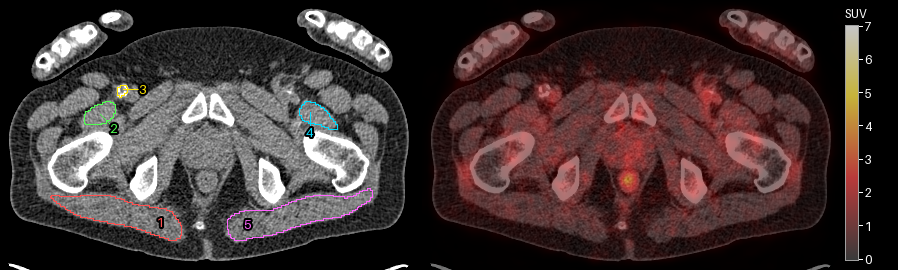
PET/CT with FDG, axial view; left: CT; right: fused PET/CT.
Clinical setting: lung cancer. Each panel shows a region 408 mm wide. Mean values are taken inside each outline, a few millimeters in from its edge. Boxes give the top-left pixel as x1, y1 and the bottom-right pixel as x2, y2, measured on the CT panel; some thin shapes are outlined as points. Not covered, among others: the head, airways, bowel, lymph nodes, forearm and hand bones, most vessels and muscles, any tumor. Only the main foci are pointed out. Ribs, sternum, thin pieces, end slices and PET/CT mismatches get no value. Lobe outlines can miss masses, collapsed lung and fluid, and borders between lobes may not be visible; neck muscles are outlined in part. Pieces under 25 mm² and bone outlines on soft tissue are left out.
Pelvis.
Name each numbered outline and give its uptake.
1: right gluteus maximus, SUVmean about 0.8
2: right iliopsoas, SUVmean about 1.1
3: right femoral artery
4: left iliopsoas, SUVmean about 1.2
5: left gluteus maximus, SUVmean about 0.6
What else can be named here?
Right femoral vein: x1=130 y1=88 x2=136 y2=97
Left ischium: x1=259 y1=159 x2=284 y2=203; SUVmean about 1.5
Left hip bone: x1=210 y1=93 x2=233 y2=126; SUVmean about 1.7
Right ischium: x1=130 y1=156 x2=156 y2=200; SUVmean about 1.3
Right pubic body: x1=182 y1=93 x2=206 y2=123; SUVmean about 1.5
Coccyx or lowest sacrum: x1=196 y1=221 x2=203 y2=229
Left femur: x1=302 y1=130 x2=368 y2=192; SUVmean about 0.8
Right femur: x1=48 y1=130 x2=113 y2=193; SUVmean about 0.9